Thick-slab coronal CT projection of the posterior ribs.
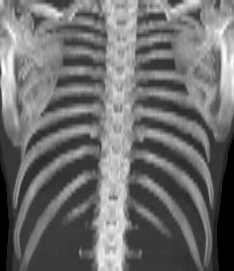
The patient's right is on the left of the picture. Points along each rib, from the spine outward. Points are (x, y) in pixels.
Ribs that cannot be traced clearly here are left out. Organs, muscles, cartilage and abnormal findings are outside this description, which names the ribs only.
Right 1st rib: (70, 13)
Right 3rd rib: (92, 23) (72, 22)
Right 4th rib: (92, 37) (71, 35)
Right 5th rib: (91, 53) (70, 51)
Right 6th rib: (90, 70) (69, 70)
Right 7th rib: (89, 89) (68, 90)
Right 8th rib: (88, 108) (67, 112) (46, 120)
Right 9th rib: (87, 128) (66, 135) (44, 145)
Right 10th rib: (86, 151) (64, 160) (42, 177)
Right 11th rib: (84, 176) (62, 196) (40, 226)
Right 12th rib: (82, 207)
Left 1st rib: (169, 7)
Left 3rd rib: (150, 26) (171, 24)
Left 4th rib: (150, 40) (171, 36)
Left 5th rib: (149, 56) (170, 53)
Left 6th rib: (148, 74) (169, 74)
Left 7th rib: (147, 91) (168, 94) (188, 102)
Left 8th rib: (146, 111) (167, 118) (187, 126)
Left 9th rib: (145, 132) (166, 138) (186, 150)
Left 10th rib: (144, 155) (164, 164) (184, 180)
Left 11th rib: (142, 180) (162, 195) (181, 220)
Left 12th rib: (140, 210) (161, 226)